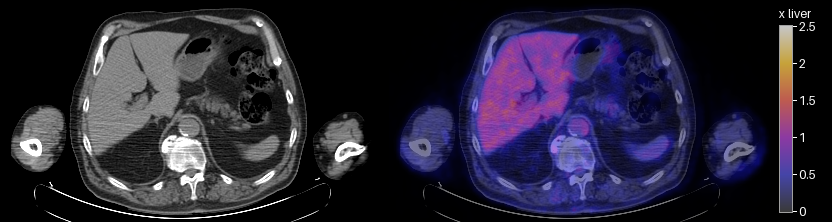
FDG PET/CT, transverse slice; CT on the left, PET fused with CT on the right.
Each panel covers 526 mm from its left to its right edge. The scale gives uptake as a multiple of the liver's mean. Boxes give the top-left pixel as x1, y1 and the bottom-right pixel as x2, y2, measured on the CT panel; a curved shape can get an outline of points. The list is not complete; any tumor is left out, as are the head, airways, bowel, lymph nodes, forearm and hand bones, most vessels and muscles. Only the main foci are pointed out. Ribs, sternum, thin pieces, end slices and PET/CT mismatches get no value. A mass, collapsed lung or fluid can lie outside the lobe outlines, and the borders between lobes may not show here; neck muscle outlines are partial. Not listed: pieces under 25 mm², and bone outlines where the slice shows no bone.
Abdominal level.
Right adrenal gland at x1=148 y1=116 x2=160 y2=124. The liver is at x1=88 y1=31 x2=188 y2=153, here 1.0 times the whole liver's mean. Pancreas at x1=201 y1=99 x2=225 y2=113. Spleen x1=245 y1=135 x2=279 y2=160: mean uptake 0.6 times the liver's. The stomach is at x1=173 y1=34 x2=220 y2=80, mean uptake 0.3 times the liver's. Aorta, x1=179 y1=118 x2=199 y2=136, mean uptake 0.7 times the liver's. The inferior vena cava is at x1=152 y1=107 x2=167 y2=116. Portal and splenic vein at x1=132 y1=94 x2=147 y2=108 and x1=231 y1=126 x2=240 y2=130. The left deep back muscles are at x1=198 y1=180 x2=241 y2=199, mean uptake 0.3 times the liver's. The right deep back muscles are at x1=142 y1=183 x2=189 y2=203, mean uptake 0.5 times the liver's. Left humerus x1=336 y1=142 x2=363 y2=161: mean uptake 0.1 times the liver's. Right humerus, x1=20 y1=138 x2=41 y2=156, mean uptake 0.1 times the liver's. The vertebra is at x1=170 y1=139 x2=205 y2=171 and outline 199,173 202,174 203,179 195,184 195,198 192,199 192,189 190,184 188,182 181,184 181,179 183,177 192,178, mean uptake 0.5 times the liver's. The right ribs are at x1=93 y1=56 x2=102 y2=74 and x1=83 y1=97 x2=88 y2=111 and x1=83 y1=135 x2=90 y2=153 and x1=108 y1=178 x2=128 y2=189 and x1=153 y1=182 x2=162 y2=189. The left ribs are at x1=286 y1=90 x2=292 y2=103 and x1=290 y1=129 x2=296 y2=145 and x1=255 y1=171 x2=274 y2=184 and x1=221 y1=175 x2=231 y2=183.